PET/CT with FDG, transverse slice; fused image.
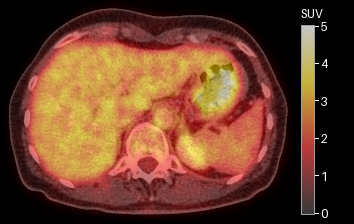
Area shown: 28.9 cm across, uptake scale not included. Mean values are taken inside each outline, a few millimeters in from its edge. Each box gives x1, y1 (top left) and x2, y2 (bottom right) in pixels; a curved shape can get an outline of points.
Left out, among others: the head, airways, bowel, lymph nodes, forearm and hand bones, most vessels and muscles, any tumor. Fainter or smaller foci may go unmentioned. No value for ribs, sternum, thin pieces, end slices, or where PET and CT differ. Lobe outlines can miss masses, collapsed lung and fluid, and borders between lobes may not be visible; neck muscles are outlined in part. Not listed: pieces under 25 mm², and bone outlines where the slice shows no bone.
Abdominal level.
[{"structure": "left adrenal", "location": "x1=179 y1=117 x2=186 y2=128"}, {"structure": "right adrenal", "location": "x1=117 y1=129 x2=123 y2=144"}, {"structure": "left kidney", "location": "x1=176 y1=132 x2=207 y2=168", "uptake": "mean SUV 3.1, similar to the liver"}, {"structure": "liver", "location": "x1=30 y1=40 x2=232 y2=181", "uptake": "mean SUV 3.0"}, {"structure": "spleen", "location": "x1=196 y1=100 x2=263 y2=173", "uptake": "mean SUV 2.3, below the liver"}, {"structure": "stomach with its contents", "location": "x1=185 y1=57 x2=247 y2=121", "uptake": "mean SUV 3.5, above the liver"}, {"structure": "aorta", "location": "x1=153 y1=106 x2=172 y2=127", "uptake": "mean SUV 2.6, similar to the liver"}, {"structure": "IVC", "location": "x1=113 y1=109 x2=140 y2=127", "uptake": "mean SUV 2.6, similar to the liver"}, {"structure": "portal or splenic vein", "location": "x1=113 y1=72 x2=133 y2=95 and x1=93 y1=99 x2=100 y2=104 and x1=221 y1=126 x2=226 y2=131"}, {"structure": "left paraspinal muscles", "location": "x1=156 y1=177 x2=216 y2=202", "uptake": "mean SUV 1.0"}, {"structure": "right paraspinal muscles", "location": "x1=87 y1=179 x2=144 y2=201", "uptake": "mean SUV 0.9"}, {"structure": "vertebra", "location": "x1=127 y1=123 x2=170 y2=182", "uptake": "mean SUV 2.5"}, {"structure": "right ribs", "location": "x1=56 y1=32 x2=78 y2=45 and x1=28 y1=76 x2=36 y2=88 and x1=25 y1=109 x2=29 y2=124 and x1=28 y1=146 x2=38 y2=162 and x1=108 y1=159 x2=126 y2=175 and x1=59 y1=179 x2=72 y2=187"}, {"structure": "left ribs", "location": "x1=236 y1=42 x2=253 y2=55 and x1=262 y1=83 x2=269 y2=96 and x1=268 y1=114 x2=272 y2=127 and x1=259 y1=146 x2=266 y2=161 and x1=170 y1=157 x2=184 y2=172 and x1=228 y1=174 x2=243 y2=182"}]